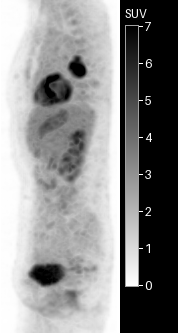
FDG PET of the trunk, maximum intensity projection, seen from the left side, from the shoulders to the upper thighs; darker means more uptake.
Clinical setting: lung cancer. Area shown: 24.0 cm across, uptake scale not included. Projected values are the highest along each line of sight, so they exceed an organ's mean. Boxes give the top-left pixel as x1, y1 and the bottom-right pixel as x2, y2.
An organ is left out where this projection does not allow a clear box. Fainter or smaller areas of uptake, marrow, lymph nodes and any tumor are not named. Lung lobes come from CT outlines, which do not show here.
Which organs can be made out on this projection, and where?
Heart, x1=28 y1=64 x2=75 y2=113, peak above the display maximum of SUV 7. The liver is at x1=24 y1=100 x2=96 y2=171, around SUV 3.1 as projected. Bladder x1=27 y1=262 x2=66 y2=287: peak above the display maximum of SUV 7. Kidney region x1=47 y1=124 x2=90 y2=186: SUV up to 6.2 here.
A focus of increased uptake lies at the level of the chest, at x1=67 y1=55 x2=87 y2=78; peak above the display maximum of SUV 7.